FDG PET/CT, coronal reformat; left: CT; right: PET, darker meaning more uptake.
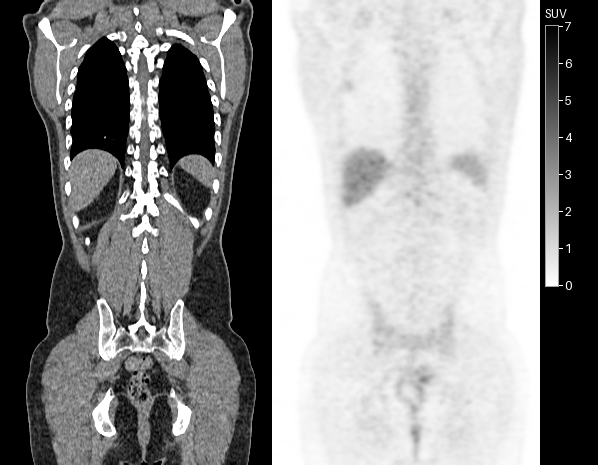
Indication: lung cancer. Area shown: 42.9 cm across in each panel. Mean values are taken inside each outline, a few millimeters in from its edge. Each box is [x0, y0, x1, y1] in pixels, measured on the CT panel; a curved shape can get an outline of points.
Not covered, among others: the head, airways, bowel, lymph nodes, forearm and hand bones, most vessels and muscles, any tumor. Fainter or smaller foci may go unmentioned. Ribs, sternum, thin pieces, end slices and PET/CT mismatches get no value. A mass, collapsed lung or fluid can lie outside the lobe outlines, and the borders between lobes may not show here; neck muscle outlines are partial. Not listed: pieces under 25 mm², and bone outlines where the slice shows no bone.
The plane lies in the back part of the trunk.
| Structure | Location | Uptake |
|---|---|---|
| liver | [71, 150, 116, 209] | SUVmean about 2.7 |
| left lower lobe | [159, 47, 213, 166] | SUVmean about 0.5 |
| right lower lobe | [71, 67, 128, 164] | SUVmean about 0.5 |
| right upper lobe | [77, 39, 123, 81] | SUVmean about 0.4 |
| spleen | [179, 156, 211, 185] | SUVmean about 2.1 |
| left deep back muscles | [147, 199, 190, 325] and [140, 6, 161, 42] | SUVmean about 0.7 |
| right deep back muscles | [99, 221, 140, 321] and [114, 9, 135, 42] | SUVmean about 0.7 |
| left gluteus maximus | [185, 332, 237, 464] | SUVmean about 0.6 |
| right gluteus maximus | [43, 334, 95, 464] | SUVmean about 0.5 |
| left gluteus medius | [183, 311, 199, 340] | SUVmean about 0.7 |
| right gluteus medius | [78, 307, 99, 346] | SUVmean about 0.6 |
| left ilium | [167, 300, 183, 359] | SUVmean about 1.5 |
| left ischium | [173, 403, 190, 434] | SUVmean about 0.8 |
| left hip bone | [170, 390, 173, 396] | - |
| right ilium | [97, 298, 115, 359] | SUVmean about 1.4 |
| right ischium | [92, 388, 114, 436] | SUVmean about 0.9 |
| sacrum | [112, 315, 171, 357] | SUVmean about 1.4 |
| left scapula | outline 226,9 230,9 235,18 219,39 219,50 222,56 224,73 224,95 222,96 222,69 219,51 213,44 203,42 201,39 204,37 206,41 213,41 217,38 | SUVmean about 0.8 |
| right scapula | outline 42,19 47,19 50,31 58,45 62,47 63,45 69,45 74,39 75,41 73,46 63,48 58,54 59,102 56,96 57,49 40,29 38,24 | SUVmean about 0.7 |
| vertebrae (parts of 17 levels) | [134, 7, 138, 14] and [136, 22, 139, 31] and [156, 28, 161, 35] and [118, 32, 125, 40] and [132, 36, 147, 48] and [143, 45, 159, 61] and [127, 49, 139, 59] and [132, 60, 136, 72] and [147, 60, 153, 70] and [148, 81, 152, 95] and [132, 82, 138, 96] and [132, 97, 139, 113] and [148, 97, 153, 111] and [132, 114, 140, 130] and [148, 114, 154, 128] and [136, 131, 139, 141] and [150, 131, 153, 141] and [134, 146, 138, 158] and [150, 146, 156, 160] and [132, 161, 141, 181] and [148, 161, 158, 183] and [130, 180, 158, 213] and [130, 204, 136, 216] and [153, 204, 157, 215] and [120, 216, 125, 218] and [136, 216, 150, 233] and [132, 227, 135, 235] and [154, 229, 157, 235] and [142, 238, 147, 252] and [141, 261, 146, 278] and [141, 281, 145, 297] and [139, 298, 143, 310] | SUVmean about 1.4 |
| right ribs | [106, 34, 117, 40] and [78, 45, 88, 57] and [119, 47, 124, 53] and [126, 62, 130, 70] and [71, 67, 76, 78] and [129, 77, 132, 87] and [68, 84, 73, 95] and [130, 96, 131, 102] and [66, 99, 70, 110] and [130, 112, 132, 119] and [66, 116, 70, 128] and [129, 127, 133, 136] and [66, 135, 70, 149] and [128, 144, 133, 153] and [65, 157, 70, 168] and [126, 167, 131, 175] and [65, 182, 70, 194] and [120, 193, 127, 201] and [73, 216, 77, 226] and [85, 238, 88, 243] | - |
| left ribs | outline 167,30 174,30 175,32 180,32 184,36 188,37 192,41 192,44 185,40 184,38 181,38 180,36 168,35 and [160, 43, 170, 50] and [200, 58, 208, 70] and [156, 60, 162, 66] and [153, 77, 157, 87] and [207, 81, 213, 91] and [154, 94, 157, 102] and [211, 96, 217, 106] and [154, 109, 157, 119] and [214, 114, 219, 125] and [154, 126, 160, 138] and [214, 131, 219, 145] and [156, 144, 163, 153] and [214, 154, 220, 166] and [159, 167, 166, 175] and [212, 178, 217, 190] and [164, 193, 183, 213] and [205, 208, 211, 218] and [185, 214, 197, 226] | - |